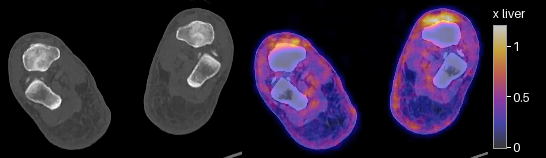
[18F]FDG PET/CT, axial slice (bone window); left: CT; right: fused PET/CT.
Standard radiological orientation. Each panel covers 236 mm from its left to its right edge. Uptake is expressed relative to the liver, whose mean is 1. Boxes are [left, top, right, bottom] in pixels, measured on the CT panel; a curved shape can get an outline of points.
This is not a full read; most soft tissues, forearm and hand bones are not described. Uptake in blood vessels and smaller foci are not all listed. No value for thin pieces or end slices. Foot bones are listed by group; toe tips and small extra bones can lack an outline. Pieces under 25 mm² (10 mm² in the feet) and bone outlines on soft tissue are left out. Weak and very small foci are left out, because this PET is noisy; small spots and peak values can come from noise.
Ankle or foot level.
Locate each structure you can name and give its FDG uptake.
The left tarsal bones are at [176, 19, 221, 87], mean uptake 0.2 times the liver's. The right tarsal bones are at [22, 42, 61, 110], mean uptake 0.2 times the liver's.